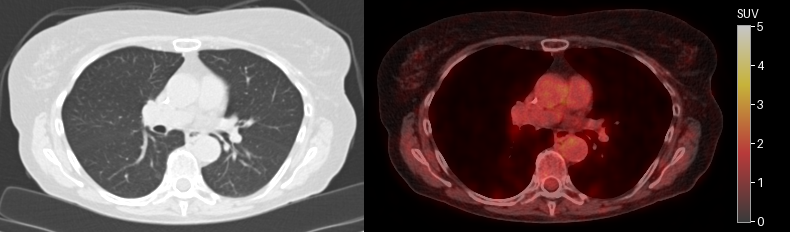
18F-FDG PET/CT, transverse slice (lung window); left: CT; right: fused PET/CT.
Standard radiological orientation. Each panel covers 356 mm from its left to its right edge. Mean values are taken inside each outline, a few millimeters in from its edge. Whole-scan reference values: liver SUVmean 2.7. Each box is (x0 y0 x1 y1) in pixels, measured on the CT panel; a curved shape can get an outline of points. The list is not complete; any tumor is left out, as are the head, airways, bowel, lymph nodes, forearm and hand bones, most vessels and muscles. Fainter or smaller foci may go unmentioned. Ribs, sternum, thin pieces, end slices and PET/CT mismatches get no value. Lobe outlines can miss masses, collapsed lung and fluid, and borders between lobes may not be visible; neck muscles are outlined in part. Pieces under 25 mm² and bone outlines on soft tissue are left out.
Chest.
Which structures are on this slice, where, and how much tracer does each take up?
Outlined structures:
Lower lobe of the left lung: (201 135 288 197); mean SUV 0.5, well below the liver
Lower lobe of the right lung: (73 127 183 197); mean SUV 0.5, well below the liver
Upper lobe of the left lung: (198 49 303 151); mean SUV 0.4, well below the liver
Upper lobe of the right lung: (61 46 183 151); mean SUV 0.3, well below the liver
Aorta: (167 73 199 105) and (194 135 219 162); mean SUV 1.8, below the liver
Pulmonary artery: outline 207,75 222,82 223,95 216,106 200,109 180,126 149,123 150,113 193,107 200,94 201,79 and (234 133 240 141); mean SUV 1.6, below the liver
Left paraspinal muscles: (189 201 219 214)
Right paraspinal muscles: (154 199 179 212)
Left scapula: (282 148 316 187)
Right scapula: (44 149 81 185)
Sternum: (173 39 200 51)
Vertebrae (parts of two levels): (154 150 214 203) and (180 201 187 214); mean SUV 1.5
Right ribs: (72 58 93 80) and (57 92 65 106) and (55 119 63 135) and (67 150 80 174) and outline 165,176 168,180 167,188 143,205 112,202 100,192 124,199 143,198 157,190
Left ribs: (267 56 288 74) and (295 82 306 95) and (304 104 311 115) and (297 127 305 141) and (254 158 290 198) and (198 178 218 200)